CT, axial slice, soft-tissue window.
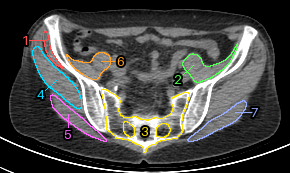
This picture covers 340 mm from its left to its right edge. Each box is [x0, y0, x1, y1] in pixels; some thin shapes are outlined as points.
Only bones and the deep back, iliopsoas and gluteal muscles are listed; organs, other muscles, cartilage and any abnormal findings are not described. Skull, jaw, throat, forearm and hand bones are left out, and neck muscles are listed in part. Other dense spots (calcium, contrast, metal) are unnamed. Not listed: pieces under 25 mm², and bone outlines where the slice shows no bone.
Pelvic level.
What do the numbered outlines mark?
1: right gluteus minimus
2: left iliopsoas muscle
3: sacrum
4: right gluteus medius
5: right gluteus maximus
6: right iliopsoas muscle
7: left gluteus maximus
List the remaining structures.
Left iliac bone: outline 247,26 256,33 242,62 213,84 205,115 196,127 186,132 183,120 191,99 190,91 225,69 237,53
Right iliac bone: outline 52,15 58,19 58,36 65,58 73,68 100,88 98,92 105,119 100,130 86,115 78,79 59,62 52,51 50,34 44,21
Right paraspinal muscles: [121, 141, 138, 148]
Left gluteus medius: outline 257,49 262,52 264,62 256,82 247,91 209,115 209,107 218,87 241,72
Left gluteus minimus: [225, 69, 238, 78]